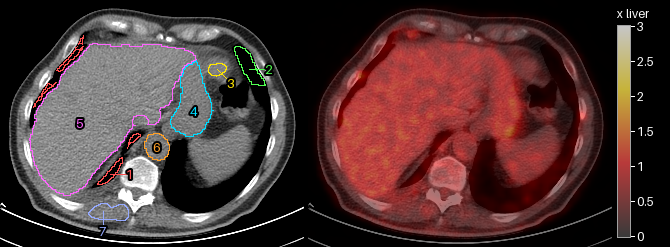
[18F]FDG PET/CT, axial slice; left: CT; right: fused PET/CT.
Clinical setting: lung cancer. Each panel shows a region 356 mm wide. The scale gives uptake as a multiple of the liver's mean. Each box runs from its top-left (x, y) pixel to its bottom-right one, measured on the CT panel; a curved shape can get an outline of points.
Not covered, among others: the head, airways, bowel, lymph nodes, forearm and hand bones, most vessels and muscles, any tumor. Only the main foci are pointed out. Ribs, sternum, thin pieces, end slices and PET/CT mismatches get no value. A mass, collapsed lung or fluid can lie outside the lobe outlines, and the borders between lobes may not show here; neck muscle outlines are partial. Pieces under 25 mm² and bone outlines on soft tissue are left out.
Lower chest and upper abdomen.
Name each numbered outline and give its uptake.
1: right lower lobe
2: left upper lobe
3: right ventricle
4: stomach, mean uptake 1.0 times the liver's
5: liver, here 1.0 times the whole liver's mean
6: aorta, mean uptake 0.8 times the liver's
7: right deep back muscles, mean uptake 0.6 times the liver's
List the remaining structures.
Left lower lobe: outline (252, 86) (266, 89) (270, 108) (269, 137) (256, 172) (231, 200) (214, 209) (196, 213) (171, 204) (162, 188) (161, 176) (174, 143) (181, 141) (186, 147) (182, 160) (183, 174) (197, 188) (214, 187) (233, 178) (255, 154) (258, 139) (265, 127) (267, 110) (264, 103) (257, 99); mean uptake 0.4 times the liver's
Spleen: (189, 125) to (248, 180); mean uptake 0.7 times the liver's
Inferior vena cava: (133, 116) to (147, 124)
Left deep back muscles: (137, 208) to (179, 226); mean uptake 0.4 times the liver's
Vertebrae (parts of two levels): (123, 157) to (157, 186) and (129, 184) to (153, 189) and (121, 190) to (131, 196) and outline (119, 193) (130, 197) (134, 201) (151, 199) (151, 203) (141, 205) (133, 211) (129, 204) (119, 197) and (144, 194) to (152, 198)
Right ribs: (63, 44) to (73, 57) and (40, 73) to (49, 87) and (25, 101) to (32, 118) and (24, 142) to (31, 165) and (52, 195) to (81, 209)
Left ribs: (256, 61) to (267, 78) and (271, 99) to (277, 119) and (266, 137) to (274, 155) and (240, 175) to (257, 196) and (183, 214) to (209, 221)